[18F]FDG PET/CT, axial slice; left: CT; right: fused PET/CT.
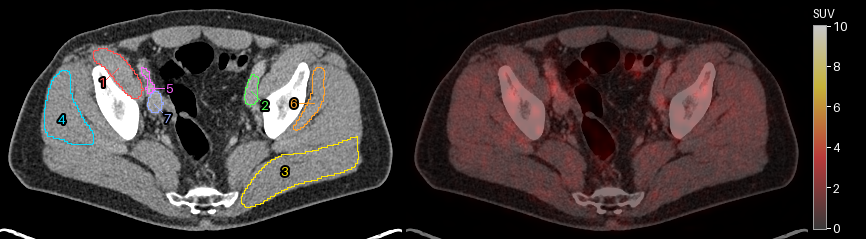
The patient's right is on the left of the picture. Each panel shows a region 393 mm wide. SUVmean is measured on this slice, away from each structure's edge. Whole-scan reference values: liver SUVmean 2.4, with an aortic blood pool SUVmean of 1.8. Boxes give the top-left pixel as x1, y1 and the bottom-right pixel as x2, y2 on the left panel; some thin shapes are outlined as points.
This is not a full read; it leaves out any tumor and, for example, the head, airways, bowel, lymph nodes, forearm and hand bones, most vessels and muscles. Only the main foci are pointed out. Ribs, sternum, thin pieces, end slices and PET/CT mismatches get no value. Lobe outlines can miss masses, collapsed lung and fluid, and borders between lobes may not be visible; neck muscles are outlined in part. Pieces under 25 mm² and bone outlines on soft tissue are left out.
Pelvic level.
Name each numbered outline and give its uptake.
1: right iliopsoas, SUVmean about 1.0
2: left external iliac vein, SUVmean about 1.3, below the liver
3: left gluteus maximus, SUVmean about 0.8
4: right gluteus medius, SUVmean about 1.1
5: right external iliac artery
6: left gluteus minimus, SUVmean about 1.2
7: right iliac vein, SUVmean about 1.4, below the liver
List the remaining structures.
Left external iliac artery: x1=251 y1=60 x2=264 y2=76
Right gluteus maximus: x1=47 y1=137 x2=169 y2=210; SUVmean about 0.8
Left gluteus medius: x1=282 y1=67 x2=358 y2=149; SUVmean about 1.1
Right gluteus minimus: outline 78,65 83,65 89,73 93,103 113,133 94,126 85,116 74,90 74,68; SUVmean about 1.2
Left iliopsoas: x1=259 y1=44 x2=311 y2=93; SUVmean about 1.1
Left ilium: x1=264 y1=62 x2=309 y2=138; SUVmean about 1.3
Right ilium: x1=93 y1=65 x2=138 y2=138; SUVmean about 1.4
Sacrum: x1=167 y1=188 x2=237 y2=213; SUVmean about 0.6